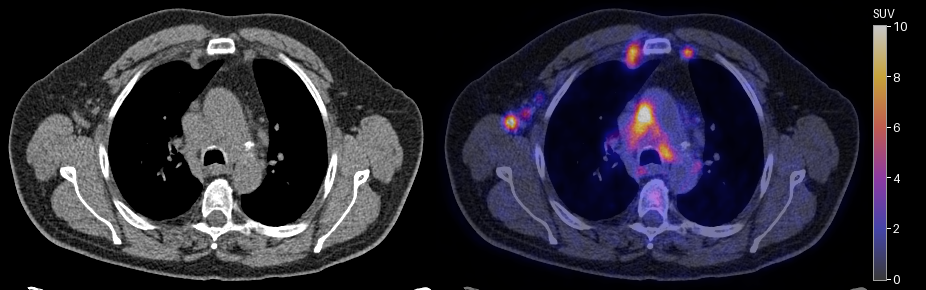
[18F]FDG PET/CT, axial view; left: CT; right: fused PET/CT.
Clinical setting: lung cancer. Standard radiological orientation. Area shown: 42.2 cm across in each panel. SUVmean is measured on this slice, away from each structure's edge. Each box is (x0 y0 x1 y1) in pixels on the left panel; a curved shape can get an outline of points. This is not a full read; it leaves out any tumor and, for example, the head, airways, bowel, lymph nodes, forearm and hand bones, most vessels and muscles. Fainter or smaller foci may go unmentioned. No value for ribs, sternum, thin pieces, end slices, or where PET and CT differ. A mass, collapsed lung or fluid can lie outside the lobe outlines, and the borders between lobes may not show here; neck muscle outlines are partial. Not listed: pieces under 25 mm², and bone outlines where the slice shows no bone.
The slice passes through the chest.
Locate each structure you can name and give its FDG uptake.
Structures:
- Left lower lobe: (242 194 301 226); SUVmean 0.7
- Left upper lobe: (252 60 325 212); SUVmean 0.5
- Right upper lobe: (109 62 219 220); SUVmean 0.5
- Aorta: (205 88 262 193); SUVmean 1.7
- Left deep back muscles: (220 233 259 253); SUVmean 0.9
- Right deep back muscles: (168 231 208 250); SUVmean 0.7
- Left scapula: outline 362,170 367,170 368,176 357,187 354,202 325,238 320,249 315,251 319,239 331,229 350,204 353,198 354,175
- Right scapula: outline 67,166 75,170 81,197 100,217 109,222 120,242 114,242 110,228 87,208 79,198 74,185 61,174 61,168
- Sternum: (207 38 234 54)
- Vertebra: outline 219,180 225,182 231,191 231,221 247,225 250,233 229,229 214,240 205,230 188,227 200,222 208,227 222,227 228,221 221,209 212,209 203,216 205,191; SUVmean 2.6
- Right ribs: (109 74 137 118) and (100 147 108 178) and outline 117,200 143,221 156,227 141,229 129,223 115,204
- Left ribs: outline 285,59 296,65 310,80 324,105 327,118 320,112 319,105 309,92 302,77 286,63 and (323 156 336 198) and (247 220 305 236)
Increased uptake in the chest, near the midline, next to the aorta covers (189 100 238 162) (peak above SUV 10, the top of the scale). There is a focus of increased uptake at the level of the chest, 14 cm right of the midline (peak above SUV 10, the top of the scale), at (67 114 82 130). There is a focus of increased uptake in the chest, right of the midline, next to the right upper lobe and the sternum (peak SUV 8.9 in this picture), at (189 41 206 66). Focal uptake in the chest, left of the midline, at (246 47 257 57): peak SUV 7.5 in this picture. There is a focus of increased uptake in the chest, right of the midline (peak SUV 5.2 in this picture), at (85 109 93 118). There is a focus of increased uptake in the chest, near the midline (peak SUV 4.6 in this picture), at (201 167 209 174).